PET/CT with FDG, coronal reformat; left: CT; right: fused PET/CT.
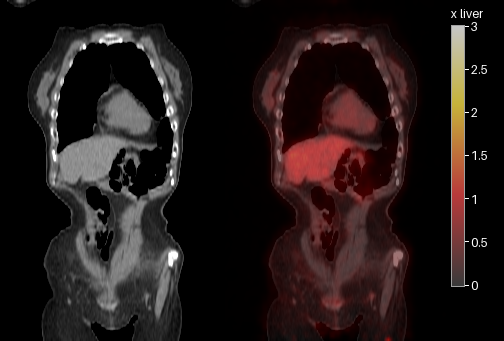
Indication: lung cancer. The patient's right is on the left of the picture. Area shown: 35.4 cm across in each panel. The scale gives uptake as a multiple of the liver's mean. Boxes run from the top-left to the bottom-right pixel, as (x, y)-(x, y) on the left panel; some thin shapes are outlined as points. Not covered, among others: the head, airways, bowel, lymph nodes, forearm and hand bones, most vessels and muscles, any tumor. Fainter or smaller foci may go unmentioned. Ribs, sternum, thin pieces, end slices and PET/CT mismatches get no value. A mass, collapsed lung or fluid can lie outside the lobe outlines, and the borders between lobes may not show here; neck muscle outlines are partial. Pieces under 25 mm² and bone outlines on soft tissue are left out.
The plane lies in the front part of the trunk.
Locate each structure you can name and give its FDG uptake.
Liver, (60, 135)-(129, 184), mean uptake on this slice 1.0 times the whole liver's mean. Left lower lobe: (158, 119)-(172, 146). The right middle lobe is at (57, 91)-(100, 149), mean uptake 0.1 times the liver's. The left upper lobe is at (109, 44)-(164, 118), mean uptake 0.1 times the liver's. Right upper lobe (60, 44)-(109, 102): mean uptake 0.1 times the liver's. The stomach is at (119, 150)-(139, 165). Myocardium: (137, 109)-(151, 130). Right ventricle (105, 91)-(140, 134): mean uptake 0.6 times the liver's. Left iliopsoas: (161, 275)-(164, 284). The left ilium is at (168, 250)-(177, 265). The sternum is at (100, 34)-(121, 43). The right ribs are at (59, 78)-(63, 83) and (55, 94)-(59, 99) and (52, 109)-(57, 118) and (51, 128)-(57, 140). Left ribs at (138, 44)-(142, 49) and (150, 63)-(153, 68) and (158, 78)-(162, 83) and (163, 94)-(167, 102) and (167, 106)-(172, 115) and (171, 122)-(176, 130) and (173, 144)-(177, 152).